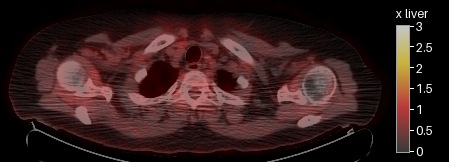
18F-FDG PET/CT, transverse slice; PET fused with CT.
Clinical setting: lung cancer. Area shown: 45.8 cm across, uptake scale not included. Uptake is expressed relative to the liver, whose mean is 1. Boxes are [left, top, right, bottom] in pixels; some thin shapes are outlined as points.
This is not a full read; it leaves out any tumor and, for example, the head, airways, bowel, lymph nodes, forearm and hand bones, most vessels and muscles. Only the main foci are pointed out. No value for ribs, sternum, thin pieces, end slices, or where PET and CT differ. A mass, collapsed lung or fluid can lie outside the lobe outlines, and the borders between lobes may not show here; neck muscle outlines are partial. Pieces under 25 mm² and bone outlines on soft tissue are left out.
Lower neck and top of the chest.
Left upper lobe at [218, 71, 235, 90]. Right upper lobe at [140, 63, 176, 97]. Left deep back muscles, [199, 105, 220, 123], mean uptake 0.4 times the liver's. The right deep back muscles are at [167, 101, 189, 121], mean uptake 0.4 times the liver's. Left clavicle at [224, 40, 252, 63]. Right clavicle at [144, 34, 173, 54]. Left humerus [301, 66, 335, 105]: mean uptake 0.2 times the liver's. Right humerus [57, 60, 87, 94]: mean uptake 0.3 times the liver's. The left scapula is at [277, 86, 307, 104] and [298, 115, 320, 126], mean uptake 0.4 times the liver's. Right scapula, [75, 78, 111, 100] and [75, 106, 90, 123], mean uptake 0.5 times the liver's. Vertebrae (parts of two levels) at [183, 71, 205, 81] and [168, 82, 220, 105]. Right ribs at [135, 69, 145, 81] and [132, 95, 165, 104]. Left ribs at [237, 77, 247, 87] and [226, 94, 243, 104].